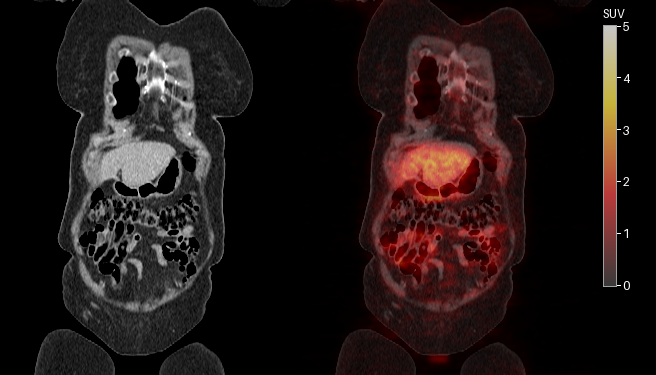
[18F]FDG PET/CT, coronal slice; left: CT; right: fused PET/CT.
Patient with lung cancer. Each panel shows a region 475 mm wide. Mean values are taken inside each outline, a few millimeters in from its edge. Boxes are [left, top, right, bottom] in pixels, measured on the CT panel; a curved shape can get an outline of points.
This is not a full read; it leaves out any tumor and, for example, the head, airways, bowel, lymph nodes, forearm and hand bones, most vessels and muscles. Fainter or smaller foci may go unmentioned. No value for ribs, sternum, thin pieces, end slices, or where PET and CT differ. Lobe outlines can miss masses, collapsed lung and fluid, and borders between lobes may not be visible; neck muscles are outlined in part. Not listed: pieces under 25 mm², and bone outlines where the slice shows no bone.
The plane lies in the front part of the trunk.
Structures:
Liver: [98, 142, 174, 185]; mean SUV 2.1
Middle lobe of the right lung: [113, 97, 137, 117]
Upper lobe of the right lung: [113, 60, 137, 98]
Stomach with its contents: [113, 156, 181, 198]; mean SUV 1.2, below the liver
Sternum: [145, 52, 165, 91]
Right ribs: [115, 47, 128, 53] and [110, 73, 117, 80] and [106, 94, 115, 104]